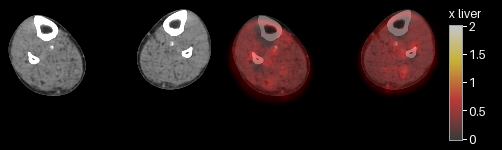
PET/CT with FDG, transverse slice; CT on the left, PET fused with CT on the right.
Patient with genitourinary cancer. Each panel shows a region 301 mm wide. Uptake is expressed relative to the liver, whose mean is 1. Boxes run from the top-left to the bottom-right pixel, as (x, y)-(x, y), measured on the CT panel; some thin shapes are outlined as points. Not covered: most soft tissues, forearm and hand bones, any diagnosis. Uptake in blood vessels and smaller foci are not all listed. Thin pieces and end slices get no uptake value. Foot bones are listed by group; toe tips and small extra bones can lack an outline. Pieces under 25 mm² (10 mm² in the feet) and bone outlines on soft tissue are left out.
The slice passes through the lower legs.
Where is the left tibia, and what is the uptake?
At (163, 10)-(187, 36); mean uptake 0.2 times the liver's.
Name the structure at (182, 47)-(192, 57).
Left fibula.
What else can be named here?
Right fibula: (28, 52)-(38, 64)
Right tibia: (34, 15)-(57, 41); mean uptake 0.2 times the liver's